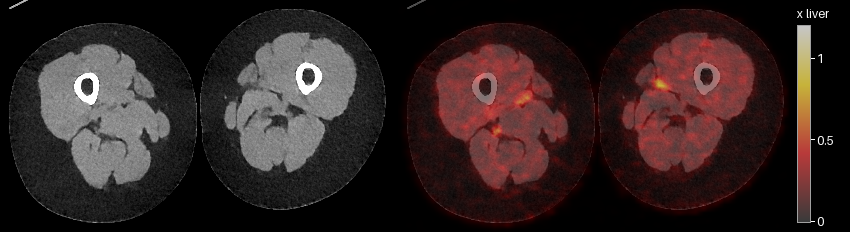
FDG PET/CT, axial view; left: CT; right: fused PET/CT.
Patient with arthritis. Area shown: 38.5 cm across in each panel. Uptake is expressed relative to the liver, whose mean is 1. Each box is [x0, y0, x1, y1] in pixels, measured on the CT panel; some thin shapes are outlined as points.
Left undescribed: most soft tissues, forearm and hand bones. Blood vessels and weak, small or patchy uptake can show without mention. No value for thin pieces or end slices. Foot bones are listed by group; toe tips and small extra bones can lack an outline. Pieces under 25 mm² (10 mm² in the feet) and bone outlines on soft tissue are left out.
Thigh level.
On this slice:
- Left femur: [296, 61, 322, 93]; mean uptake 0.1 times the liver's
- Right femur: [73, 71, 98, 104]; mean uptake 0.1 times the liver's